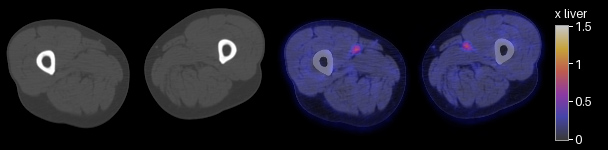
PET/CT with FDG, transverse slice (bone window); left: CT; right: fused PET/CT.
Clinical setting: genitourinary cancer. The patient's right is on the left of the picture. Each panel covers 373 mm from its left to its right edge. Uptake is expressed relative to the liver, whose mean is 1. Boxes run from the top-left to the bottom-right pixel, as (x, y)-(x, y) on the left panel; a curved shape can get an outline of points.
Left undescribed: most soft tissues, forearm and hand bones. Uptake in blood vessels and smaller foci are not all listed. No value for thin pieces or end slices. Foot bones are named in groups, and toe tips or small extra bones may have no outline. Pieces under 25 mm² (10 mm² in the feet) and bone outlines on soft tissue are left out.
Thighs.
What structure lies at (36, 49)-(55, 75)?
Right femur, mean uptake 0.1 times the liver's.
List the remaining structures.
Left femur: (217, 38)-(236, 64); mean uptake 0.1 times the liver's